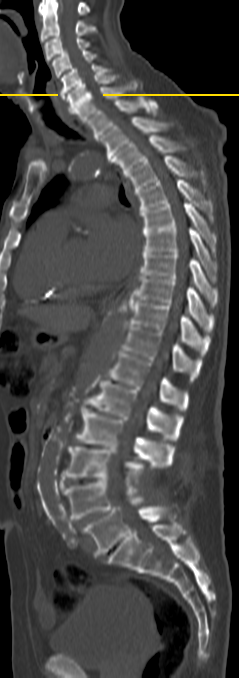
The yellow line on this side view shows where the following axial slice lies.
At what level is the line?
The slice is at C6.
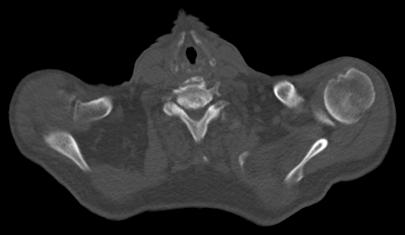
Transverse CT slice, bone window.
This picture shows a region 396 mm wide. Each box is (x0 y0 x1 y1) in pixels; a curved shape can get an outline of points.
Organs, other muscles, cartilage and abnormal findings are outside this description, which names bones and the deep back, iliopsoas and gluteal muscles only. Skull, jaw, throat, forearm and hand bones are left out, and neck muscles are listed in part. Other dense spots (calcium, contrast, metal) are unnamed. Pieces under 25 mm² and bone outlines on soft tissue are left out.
On this slice:
C6 vertebra: (174 76 222 108)
Part of C7: outline 217,101 228,103 208,121 199,141 195,141 188,125 178,114 163,111 166,102 173,102 189,118 199,121 209,105
Part of T1: (232 121 238 126)
Left clavicle: (273 80 306 109)
Right clavicle: (74 96 112 121)
Left humerus: (323 68 375 124)
Left scapula: outline 319,138 327,139 326,147 304,165 302,175 296,182 287,185 284,182 286,175 and (294 102 334 126) and (241 139 294 166)
Right scapula: (43 91 89 171)
Left deep back muscles (part): (206 127 233 161)
Right deep back muscles (part): (162 124 190 163)